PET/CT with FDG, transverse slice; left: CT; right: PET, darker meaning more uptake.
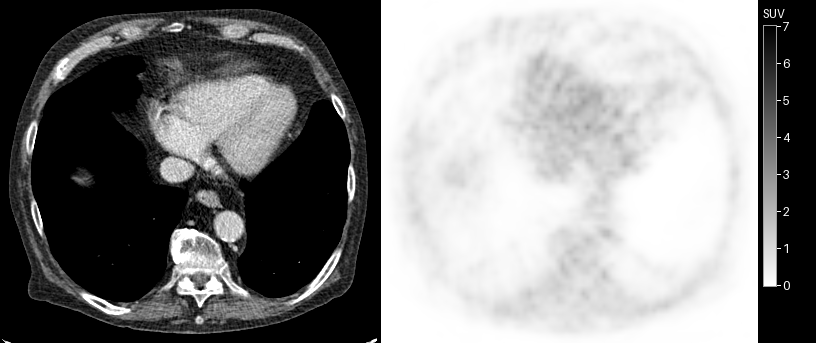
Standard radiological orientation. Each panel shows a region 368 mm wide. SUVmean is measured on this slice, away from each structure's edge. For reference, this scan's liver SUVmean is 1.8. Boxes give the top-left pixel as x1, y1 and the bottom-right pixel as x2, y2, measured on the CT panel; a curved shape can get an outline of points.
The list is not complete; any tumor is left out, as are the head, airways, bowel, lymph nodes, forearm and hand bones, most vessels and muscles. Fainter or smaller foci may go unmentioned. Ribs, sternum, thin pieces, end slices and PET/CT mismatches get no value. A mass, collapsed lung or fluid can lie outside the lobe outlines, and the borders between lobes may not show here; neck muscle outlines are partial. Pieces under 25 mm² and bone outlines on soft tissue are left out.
Chest.
Structures:
- Left lower lobe: x1=238 y1=110 x2=348 y2=297; SUVmean about 0.1, well below the liver
- Right lower lobe: x1=32 y1=111 x2=185 y2=301; SUVmean about 0.3, well below the liver
- Right middle lobe: x1=45 y1=56 x2=142 y2=115; SUVmean about 0.2, well below the liver
- Left upper lobe: x1=306 y1=101 x2=333 y2=124
- Myocardium: x1=215 y1=85 x2=299 y2=173; SUVmean about 0.8, below the liver
- Right atrium: x1=151 y1=104 x2=204 y2=158; SUVmean about 1.5, below the liver
- Left ventricle: x1=234 y1=128 x2=261 y2=157
- Right ventricle: x1=175 y1=73 x2=271 y2=141; SUVmean about 1.5, below the liver
- Aorta: x1=214 y1=211 x2=244 y2=241; SUVmean about 0.9, below the liver
- Inferior vena cava: x1=160 y1=158 x2=193 y2=181; SUVmean about 1.2, below the liver
- Left deep back muscles: x1=205 y1=298 x2=262 y2=320; SUVmean about 0.9
- Right deep back muscles: x1=143 y1=299 x2=193 y2=317; SUVmean about 0.8
- Vertebrae (parts of three levels): x1=173 y1=230 x2=222 y2=263 and x1=180 y1=278 x2=191 y2=286 and x1=206 y1=278 x2=221 y2=286 and x1=177 y1=284 x2=222 y2=306 and x1=195 y1=316 x2=202 y2=323; SUVmean about 1.1
- Right ribs: x1=26 y1=122 x2=36 y2=153 and x1=32 y1=201 x2=42 y2=235 and x1=166 y1=271 x2=177 y2=287 and outline 83,295 94,296 115,307 130,310 122,314 109,314 86,300
- Left ribs: x1=332 y1=96 x2=345 y2=120 and x1=348 y1=165 x2=354 y2=201 and outline 339,251 338,260 325,280 301,300 289,303 298,299 308,289 329,259 and x1=222 y1=271 x2=247 y2=296